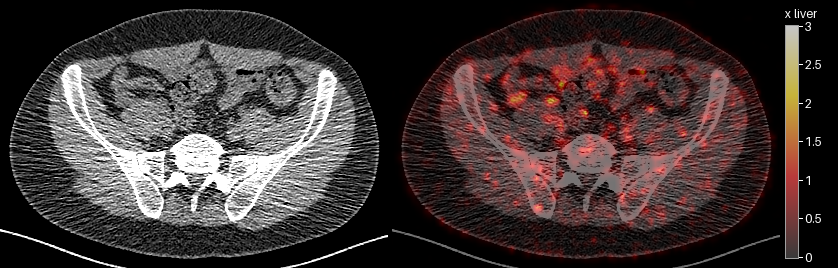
[18F]FDG PET/CT, axial view; left: CT; right: fused PET/CT.
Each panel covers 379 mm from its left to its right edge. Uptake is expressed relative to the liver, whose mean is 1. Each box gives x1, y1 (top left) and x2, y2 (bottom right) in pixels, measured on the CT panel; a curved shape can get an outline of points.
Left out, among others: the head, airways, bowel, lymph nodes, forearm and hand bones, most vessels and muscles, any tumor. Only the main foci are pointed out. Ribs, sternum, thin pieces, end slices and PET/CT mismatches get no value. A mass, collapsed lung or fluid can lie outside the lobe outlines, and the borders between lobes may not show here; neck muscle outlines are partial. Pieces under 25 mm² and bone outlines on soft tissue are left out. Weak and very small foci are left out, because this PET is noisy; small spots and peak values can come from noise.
Pelvis.
On this slice:
- Left iliac artery: x1=239 y1=108 x2=245 y2=115
- Right iliac artery: x1=157 y1=99 x2=167 y2=107
- Left iliac vein: x1=226 y1=123 x2=241 y2=141
- Right iliac vein: x1=163 y1=116 x2=171 y2=133
- Left deep back muscles: x1=199 y1=194 x2=222 y2=224; mean uptake 0.3 times the liver's
- Right deep back muscles: x1=165 y1=188 x2=188 y2=222; mean uptake 0.2 times the liver's
- Left gluteus maximus: outline 319,183 322,185 321,195 312,204 264,226 249,226 249,217 260,207 281,202; mean uptake 0.3 times the liver's
- Right gluteus maximus: outline 74,179 93,183 103,193 124,200 133,210 133,215 112,212 89,198 75,187; mean uptake 0.2 times the liver's
- Left gluteus medius: outline 342,100 350,105 353,125 347,152 338,166 284,195 266,198 266,188 288,163 323,138; mean uptake 0.2 times the liver's
- Right gluteus medius: outline 51,105 61,106 82,135 124,174 130,185 125,195 105,189 80,172 60,152 49,127; mean uptake 0.3 times the liver's
- Left iliopsoas: x1=239 y1=85 x2=316 y2=152; mean uptake 0.3 times the liver's
- Right iliopsoas: x1=85 y1=86 x2=165 y2=149; mean uptake 0.3 times the liver's
- Left ilium: outline 323,70 333,74 336,89 322,129 265,183 245,215 232,221 226,213 226,199 240,182 256,172 259,157 279,153 293,145 305,132 316,109 317,85; mean uptake 0.4 times the liver's
- Right ilium: outline 75,63 81,68 82,93 91,121 109,142 123,150 133,151 139,170 158,187 162,207 156,218 140,210 131,182 117,160 72,115 63,95 62,74; mean uptake 0.4 times the liver's
- Sacrum: x1=137 y1=136 x2=256 y2=192; mean uptake 0.3 times the liver's